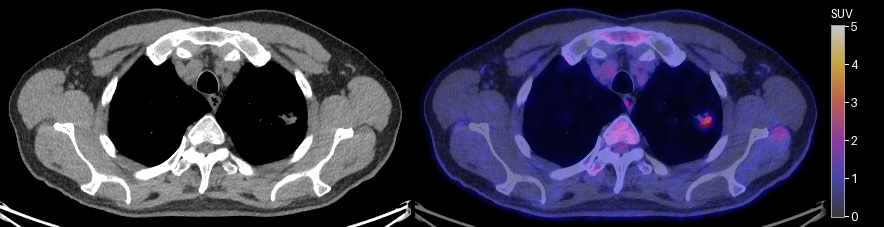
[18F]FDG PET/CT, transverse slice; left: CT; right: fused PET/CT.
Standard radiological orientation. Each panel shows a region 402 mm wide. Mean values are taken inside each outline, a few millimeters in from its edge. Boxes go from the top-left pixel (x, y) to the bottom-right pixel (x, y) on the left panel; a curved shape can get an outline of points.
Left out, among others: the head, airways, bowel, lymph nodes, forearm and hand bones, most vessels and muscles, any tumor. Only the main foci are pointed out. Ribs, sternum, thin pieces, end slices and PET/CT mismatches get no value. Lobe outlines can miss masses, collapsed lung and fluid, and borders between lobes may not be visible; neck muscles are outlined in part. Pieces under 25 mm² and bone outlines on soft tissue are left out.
The slice passes through the chest.
Structures:
Upper lobe of the left lung: (216, 62) to (306, 164); mean SUV 0.3
Upper lobe of the right lung: (108, 58) to (209, 166); mean SUV 0.3
Left paraspinal muscles: (210, 166) to (240, 190); mean SUV 0.8
Right paraspinal muscles: (169, 167) to (199, 191); mean SUV 0.8
Left clavicle: (225, 49) to (240, 59)
Right clavicle: (176, 47) to (190, 57)
Left scapula: outline (339, 128) (350, 128) (352, 134) (336, 144) (332, 155) (320, 169) (319, 178) (329, 189) (317, 194) (310, 178) (304, 175) (283, 183) (272, 197) (274, 187) (282, 179) (311, 169) (330, 152); mean SUV 0.7
Right scapula: outline (56, 123) (72, 124) (75, 142) (82, 155) (98, 173) (121, 178) (129, 189) (129, 201) (125, 188) (117, 181) (103, 181) (93, 193) (82, 189) (91, 180) (90, 168) (76, 151) (70, 137) (55, 127); mean SUV 0.6
Sternum: (179, 27) to (235, 46)
Vertebrae (parts of two levels): (189, 115) to (223, 143) and (173, 148) to (198, 174) and (215, 150) to (224, 153) and outline (214, 153) (225, 153) (225, 155) (212, 165) (206, 187) (200, 192) (202, 175) (192, 157) (198, 155) (206, 157) and (224, 163) to (235, 172); mean SUV 1.8
Right ribs: (145, 40) to (166, 64) and (102, 80) to (116, 106) and (101, 136) to (114, 156) and outline (184, 138) (187, 138) (187, 145) (171, 169) (147, 178) (138, 176) (141, 171) (166, 161) (180, 147)
Left ribs: (248, 40) to (269, 66) and (296, 73) to (310, 98) and (290, 138) to (311, 162) and (232, 156) to (252, 173)
A focus of increased uptake lies in the left lung field, in or next to the upper lobe of the left lung, at (287, 118) to (294, 126); SUV up to 2.9 here.